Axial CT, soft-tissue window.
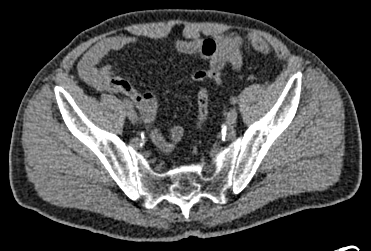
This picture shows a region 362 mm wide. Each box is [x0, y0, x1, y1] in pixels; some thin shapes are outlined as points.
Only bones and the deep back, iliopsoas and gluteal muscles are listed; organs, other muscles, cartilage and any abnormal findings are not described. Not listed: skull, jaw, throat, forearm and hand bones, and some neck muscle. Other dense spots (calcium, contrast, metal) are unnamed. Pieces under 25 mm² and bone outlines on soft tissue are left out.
Pelvic level.
On this slice:
- Left ilium: outline 298,72 301,75 300,92 291,121 271,142 248,183 240,191 233,191 239,141 253,122 270,111 289,79
- Right ilium: outline 55,87 61,87 71,96 95,126 123,142 134,167 137,183 134,197 122,191 95,152 68,128 56,100
- Sacrum: [130, 142, 238, 217]
- Left deep back muscles: [195, 203, 220, 222]
- Right deep back muscles: [150, 204, 178, 225]
- Left gluteus maximus: outline 332,155 338,159 338,172 332,182 318,188 276,195 245,214 233,215 230,212 233,204 273,173
- Right gluteus maximus: [32, 170, 144, 223]
- Left gluteus medius: [267, 79, 340, 168]
- Right gluteus medius: [24, 102, 104, 178]
- Left gluteus minimus: outline 309,76 318,79 314,112 295,134 278,141 278,136 301,105 304,82
- Right gluteus minimus: outline 45,90 51,93 60,120 91,150 94,158 79,154 50,131 41,112 41,96
- Left iliopsoas: [238, 61, 297, 121]
- Right iliopsoas: [58, 76, 123, 131]